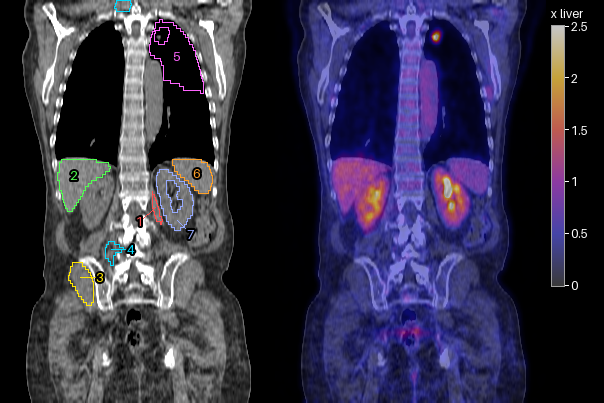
FDG PET/CT, coronal view; CT on the left, PET fused with CT on the right.
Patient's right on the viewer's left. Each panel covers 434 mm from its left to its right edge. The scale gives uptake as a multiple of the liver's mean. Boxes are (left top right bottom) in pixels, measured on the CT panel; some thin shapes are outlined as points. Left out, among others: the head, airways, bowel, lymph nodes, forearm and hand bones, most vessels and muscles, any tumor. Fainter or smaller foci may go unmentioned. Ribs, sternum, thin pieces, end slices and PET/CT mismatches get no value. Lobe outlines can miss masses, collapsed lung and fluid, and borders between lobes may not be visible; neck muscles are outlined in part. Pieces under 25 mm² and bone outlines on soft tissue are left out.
The plane lies in the back part of the trunk.
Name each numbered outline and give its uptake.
1: left psoas
2: liver, mean uptake on this slice 1.1 times the whole liver's mean
3: right gluteus medius, mean uptake 0.3 times the liver's
4: right deep back muscles, mean uptake 0.5 times the liver's
5: left upper lobe, mean uptake 0.2 times the liver's
6: spleen, mean uptake 0.8 times the liver's
7: left kidney, mean uptake 1.2 times the liver's
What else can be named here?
Right kidney: (80 175 113 227); mean uptake 1.4 times the liver's
Left lower lobe: (149 81 213 168); mean uptake 0.2 times the liver's
Right lower lobe: (56 72 123 165); mean uptake 0.3 times the liver's
Right upper lobe: (67 22 123 83); mean uptake 0.2 times the liver's
Aorta: (144 59 162 143); mean uptake 0.8 times the liver's
Left deep back muscles: (140 0 155 11) and (149 247 160 255); mean uptake 0.6 times the liver's
Left gluteus maximus: (190 294 221 343) and (189 375 214 402); mean uptake 0.2 times the liver's
Right gluteus maximus: (51 294 87 402); mean uptake 0.3 times the liver's
Left gluteus medius: (174 262 203 305); mean uptake 0.3 times the liver's
Right psoas: (109 191 118 221)
Left ilium: (158 253 187 308); mean uptake 0.4 times the liver's
Left ischium: (164 347 174 368)
Right ilium: (80 259 109 308); mean uptake 0.4 times the liver's
Right ischium: (102 353 109 365)
Sacrum: (109 272 159 308); mean uptake 0.5 times the liver's
Left scapula: outline 200,19 203,19 204,22 207,19 212,19 213,22 214,46 217,55 221,59 225,78 225,93 222,99 216,77 215,56 211,37 205,28 198,24 and (218 0 230 5); mean uptake 0.3 times the liver's
Right scapula: outline 44,6 53,6 55,18 59,25 63,25 64,28 73,28 72,33 62,36 58,44 52,86 47,94 47,102 42,99 43,84 48,69 53,65 58,37 51,19 48,15 45,15; mean uptake 0.3 times the liver's
Vertebrae (parts of 17 levels): (132 3 140 15) and (114 9 156 24) and (139 22 145 40) and (125 25 131 33) and (130 37 132 40) and (127 41 145 55) and (126 53 144 68) and (125 69 143 80) and (124 81 142 96) and (124 100 142 111) and (122 112 143 127) and (120 128 143 143) and (119 144 145 158) and (119 159 147 177) and (120 178 148 196) and (122 197 147 208) and outline 125,212 127,216 126,227 129,228 132,225 133,231 132,240 129,240 128,243 124,243 123,240 125,236 124,227 114,227 111,230 111,222 121,222 and (137 216 154 246) and (146 234 149 243) and (119 237 121 243) and (127 244 143 255) and (117 253 118 258) and (117 259 129 271) and (135 259 151 274); mean uptake 0.7 times the liver's
Right ribs: (100 12 110 18) and (116 25 123 30) and (80 34 86 40) and (123 37 126 43) and (70 53 74 58) and (64 69 70 74) and (59 84 65 93) and (56 100 61 105) and (53 116 58 124) and (50 134 55 146) and (52 159 55 171) and (56 191 59 199)
Left ribs: (160 12 174 18) and (148 25 152 30) and (188 34 193 40) and (146 37 148 43) and (196 53 201 61) and (201 72 206 80) and (205 87 211 96) and (209 103 214 111) and (210 119 214 127) and (213 137 217 149) and (214 159 217 171) and (213 187 216 196)
On PET there is increased uptake at (168 178 183 196) and (174 200 178 208), in or next to the left kidney (brightest of these: peak over 2.5 x liver, where the scale ends). Increased uptake in or close to the right kidney lies at (93 216 95 218), (97 191 104 202) and (100 206 102 208); brightest of these: peak uptake 2.4 times the liver's mean.
Focal uptake in the left lung field, in or next to the left upper lobe, at (157 31 165 40): peak over 2.5 x liver, where the scale ends.